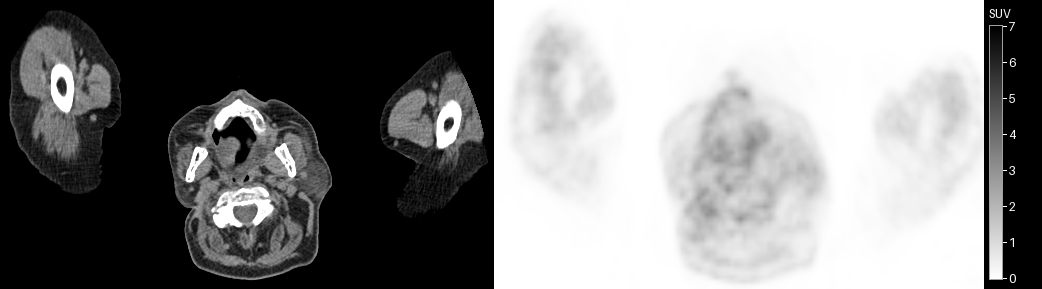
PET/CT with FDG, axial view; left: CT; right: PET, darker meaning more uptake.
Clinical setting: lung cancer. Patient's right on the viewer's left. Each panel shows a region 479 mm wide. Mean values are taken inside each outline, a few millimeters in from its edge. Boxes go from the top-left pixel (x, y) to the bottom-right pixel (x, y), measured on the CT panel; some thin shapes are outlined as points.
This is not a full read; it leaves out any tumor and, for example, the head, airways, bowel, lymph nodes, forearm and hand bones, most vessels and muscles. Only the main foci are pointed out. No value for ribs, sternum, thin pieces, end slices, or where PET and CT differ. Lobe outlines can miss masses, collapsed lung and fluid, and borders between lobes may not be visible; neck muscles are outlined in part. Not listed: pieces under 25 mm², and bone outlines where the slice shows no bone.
Level of the upper cervical spine.
On this slice:
- Left humerus: (437, 100) to (461, 147); SUVmean about 1.0
- Right humerus: (51, 62) to (73, 111); SUVmean about 1.2
- Cervical vertebrae (parts of two levels): (212, 188) to (271, 225) and (213, 215) to (223, 227); SUVmean about 1.4